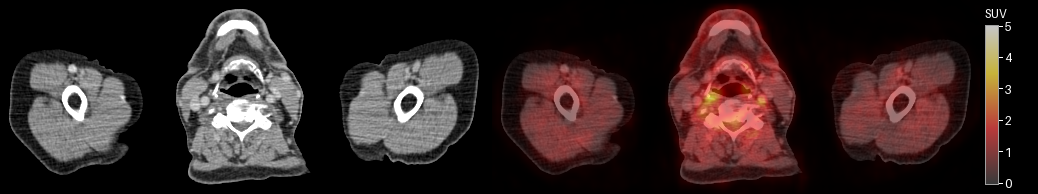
FDG PET/CT, transverse slice; CT on the left, PET fused with CT on the right.
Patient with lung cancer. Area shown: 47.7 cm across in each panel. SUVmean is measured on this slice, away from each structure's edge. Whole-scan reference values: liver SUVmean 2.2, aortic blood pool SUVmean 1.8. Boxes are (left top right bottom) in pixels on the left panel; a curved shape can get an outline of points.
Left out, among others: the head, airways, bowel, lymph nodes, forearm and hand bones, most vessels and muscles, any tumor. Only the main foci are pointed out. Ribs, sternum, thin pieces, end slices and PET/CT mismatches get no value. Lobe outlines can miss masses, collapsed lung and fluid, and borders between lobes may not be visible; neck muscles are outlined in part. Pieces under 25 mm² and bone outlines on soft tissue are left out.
Level of the middle cervical spine.
On this slice:
- Left humerus: (394 86 422 123); mean SUV 0.8
- Right humerus: (62 85 86 121); mean SUV 0.7
- Cervical vertebrae (parts of two levels): (234 100 243 104) and (212 103 270 139)
A focus of increased uptake lies at the level of the middle of the neck, right of the midline, in front of the spine, at (215 94 223 101); SUV up to 3.9 here.